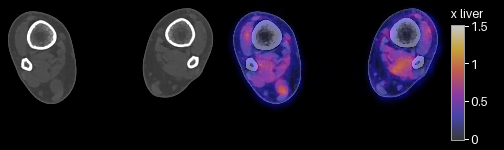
PET/CT with FDG, axial slice (bone window); CT on the left, PET fused with CT on the right.
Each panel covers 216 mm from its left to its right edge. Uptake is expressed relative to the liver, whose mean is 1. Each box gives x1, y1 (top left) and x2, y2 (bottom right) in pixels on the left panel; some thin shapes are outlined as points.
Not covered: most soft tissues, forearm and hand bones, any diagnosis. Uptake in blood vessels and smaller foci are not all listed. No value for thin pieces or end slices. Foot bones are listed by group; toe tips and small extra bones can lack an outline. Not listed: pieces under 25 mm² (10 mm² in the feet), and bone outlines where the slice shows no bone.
Lower legs.
The left fibula is at x1=187 y1=56 x2=200 y2=67. Right fibula at x1=21 y1=58 x2=32 y2=70. The left tibia is at x1=165 y1=18 x2=195 y2=47, about 0.1 x liver. Right tibia x1=25 y1=19 x2=57 y2=49: about 0.1 x liver.